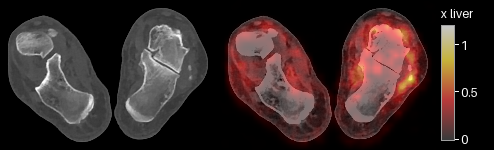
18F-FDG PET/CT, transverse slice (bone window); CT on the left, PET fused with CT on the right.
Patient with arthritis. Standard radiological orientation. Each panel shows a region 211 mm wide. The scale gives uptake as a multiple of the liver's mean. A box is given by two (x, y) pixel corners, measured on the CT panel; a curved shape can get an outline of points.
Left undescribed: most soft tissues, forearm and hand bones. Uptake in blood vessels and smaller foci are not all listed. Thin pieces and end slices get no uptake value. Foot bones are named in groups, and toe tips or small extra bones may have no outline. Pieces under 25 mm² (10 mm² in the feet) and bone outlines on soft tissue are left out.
The slice passes through the ankles or feet.
[{"structure": "left tarsal bones", "location": "(126, 22)-(188, 121)", "uptake": "mean uptake 0.2 times the liver's"}, {"structure": "right tarsal bones", "location": "(16, 27)-(93, 123)", "uptake": "mean uptake 0.1 times the liver's"}]